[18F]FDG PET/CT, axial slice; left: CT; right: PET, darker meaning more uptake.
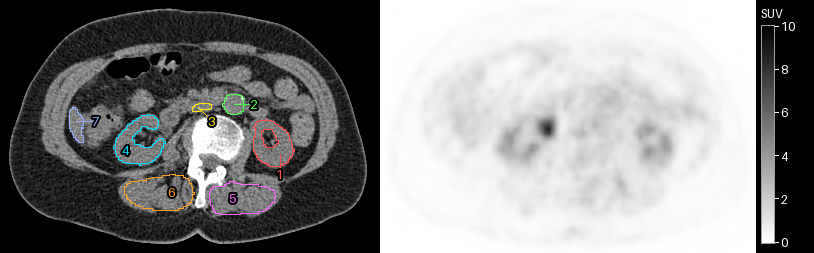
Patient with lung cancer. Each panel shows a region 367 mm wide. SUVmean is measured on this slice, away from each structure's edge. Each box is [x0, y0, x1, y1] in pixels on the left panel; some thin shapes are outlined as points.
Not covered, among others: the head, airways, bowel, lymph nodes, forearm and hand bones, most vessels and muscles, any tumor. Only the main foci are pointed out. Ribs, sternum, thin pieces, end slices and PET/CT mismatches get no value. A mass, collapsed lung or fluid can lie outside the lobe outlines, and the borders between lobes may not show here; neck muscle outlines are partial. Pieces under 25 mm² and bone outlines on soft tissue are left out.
Abdomen.
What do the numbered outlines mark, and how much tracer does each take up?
1: left kidney, SUVmean 2.9
2: aorta, SUVmean 2.2
3: inferior vena cava
4: right kidney, SUVmean 2.9
5: left deep back muscles, SUVmean 1.1
6: right deep back muscles, SUVmean 0.8
7: liver, SUVmean 1.7
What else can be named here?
Pancreas: [176, 98, 189, 105]
Left psoas: [236, 134, 248, 169]
Right psoas: [164, 132, 178, 157]
Vertebrae (parts of two levels): [187, 115, 243, 174] and [216, 166, 226, 184] and [193, 169, 217, 206]; SUVmean 2.0
On PET there is increased uptake at [158, 118, 174, 137], in or next to the right kidney (peak SUV 8.6 in this picture).